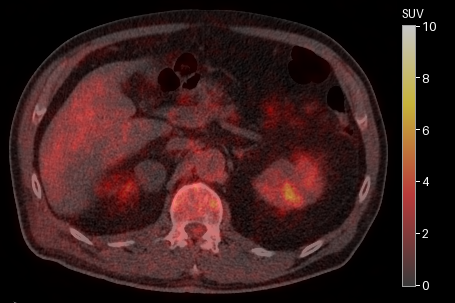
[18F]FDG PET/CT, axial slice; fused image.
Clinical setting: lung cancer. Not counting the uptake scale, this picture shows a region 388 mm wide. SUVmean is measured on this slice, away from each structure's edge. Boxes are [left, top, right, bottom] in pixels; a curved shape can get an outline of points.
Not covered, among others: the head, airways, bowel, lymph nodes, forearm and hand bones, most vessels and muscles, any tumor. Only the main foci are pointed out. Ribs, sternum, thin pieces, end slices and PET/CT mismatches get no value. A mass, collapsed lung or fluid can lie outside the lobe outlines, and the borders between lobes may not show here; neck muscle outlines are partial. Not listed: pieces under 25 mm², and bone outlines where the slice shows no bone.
The slice passes through the abdomen.
Left adrenal: [232, 144, 255, 157]. Left kidney, [253, 160, 322, 207], mean SUV 2.8. Right kidney at [158, 172, 163, 182]. Liver [38, 58, 169, 213]: mean SUV 1.9. Pancreas, [195, 94, 237, 119], mean SUV 1.5. Aorta [195, 148, 225, 180]: mean SUV 1.9. IVC [166, 137, 191, 150]: mean SUV 1.1. Portal or splenic vein, [178, 111, 209, 127] and [220, 120, 257, 139], mean SUV 1.2. The left paraspinal muscles are at [203, 246, 283, 279], mean SUV 0.8. The right paraspinal muscles are at [107, 245, 189, 274], mean SUV 1.1. The right psoas muscle is at [160, 214, 166, 225]. Vertebra, [155, 183, 222, 251], mean SUV 2.9 outside the focus. Right ribs: [33, 104, 45, 120] and [32, 172, 40, 197] and [70, 228, 91, 244] and [107, 241, 132, 245]. The left ribs are at [357, 115, 366, 123] and [360, 175, 369, 200] and [300, 240, 322, 256] and [252, 248, 274, 254].
On PET there is increased uptake at [282, 183, 299, 203], in or next to the left kidney (SUV up to 5.7 here).
A focus of increased uptake lies in the spine, at [210, 199, 217, 207]; SUV up to 4.8 here.